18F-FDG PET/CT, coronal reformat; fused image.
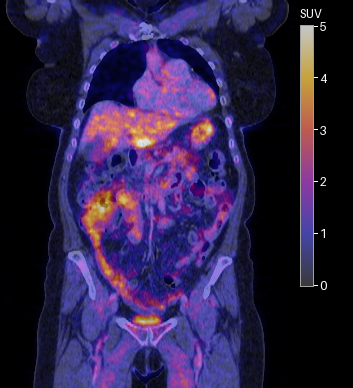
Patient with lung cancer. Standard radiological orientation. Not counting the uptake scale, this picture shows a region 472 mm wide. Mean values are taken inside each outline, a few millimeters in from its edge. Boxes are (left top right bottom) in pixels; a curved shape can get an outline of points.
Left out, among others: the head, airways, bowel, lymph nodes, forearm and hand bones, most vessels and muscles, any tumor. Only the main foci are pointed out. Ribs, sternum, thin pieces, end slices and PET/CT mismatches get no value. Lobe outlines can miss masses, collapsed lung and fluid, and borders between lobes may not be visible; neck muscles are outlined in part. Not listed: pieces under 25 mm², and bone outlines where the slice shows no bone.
The plane lies in the front part of the trunk.
The urinary bladder is at (134 319 159 325). Gallbladder, (82 137 110 162), SUVmean about 1.6. The liver is at (78 101 188 153), SUVmean about 2.8. The right middle lobe is at (84 77 137 110), SUVmean about 0.5. The left upper lobe is at outline 159,39 179,41 185,47 197,52 212,71 217,93 185,59 169,55 166,51 161,50 158,44, SUVmean about 0.5. Right upper lobe (93 41 146 76): SUVmean about 0.5. Pancreas, (131 159 152 179) and (170 148 185 166), SUVmean about 1.8. Stomach (191 122 214 149): SUVmean about 3.1; in or next to it: peak over SUV 5, where the scale ends. Myocardium, (175 79 216 115), SUVmean about 1.5. Right atrium, (133 71 158 108), SUVmean about 1.6. The left ventricle is at (188 84 212 108), SUVmean about 1.2. Right ventricle, (148 64 195 117), SUVmean about 1.8. Aorta: (145 52 160 78) and (158 195 165 213). The left external iliac or femoral artery is at (180 294 186 301). Right external iliac or femoral artery: (110 292 116 299). The left external iliac or femoral vein is at (180 302 185 314). The right external iliac or femoral vein is at (110 298 117 312). Portal and splenic vein at (161 154 172 162) and (145 165 155 171) and (128 129 134 132). The pulmonary artery is at (168 60 182 63). Left gluteus medius: (225 276 234 297). Right gluteus medius: (63 272 73 299). The left gluteus minimus is at (215 270 227 295). Right gluteus minimus (73 264 83 295): SUVmean about 0.9. Left iliopsoas (189 266 215 340): SUVmean about 1.2. Right iliopsoas, outline 91,274 94,274 105,287 109,303 101,315 97,335 93,340 87,342 82,333 82,326 86,322 96,321 98,318 98,309 95,301 96,292, SUVmean about 1.2. The left pubic bone is at (149 319 176 346), SUVmean about 1.6. The left ilium is at outline 225,255 230,257 231,261 219,272 214,282 210,285 207,295 204,297 204,289 213,276 218,259, SUVmean about 1.1. Right ilium, outline 75,249 78,249 83,255 95,292 94,299 89,295 89,287 82,275 81,268 68,258 68,253, SUVmean about 1.1. The right pubic bone is at (117 319 147 346), SUVmean about 1.6. Left humerus at (240 0 246 3). Right humerus: (46 0 54 3). Sternum: (135 24 165 40). The right ribs are at (111 41 117 46) and (100 52 105 59) and (90 66 95 72) and (84 82 88 91) and (79 99 83 108) and (74 120 79 128) and (71 139 75 147) and (67 154 70 160). Left ribs at (180 37 187 44) and (196 49 202 55) and (208 62 213 68) and (216 79 221 87) and (220 96 224 106) and (225 118 230 126) and (228 139 232 147) and (234 156 238 162).
There is increased uptake outside the named organs at (94 204 108 213), (120 197 125 203), (107 197 108 201) and (92 212 95 213) (highest among them: peak over SUV 5, where the scale ends).